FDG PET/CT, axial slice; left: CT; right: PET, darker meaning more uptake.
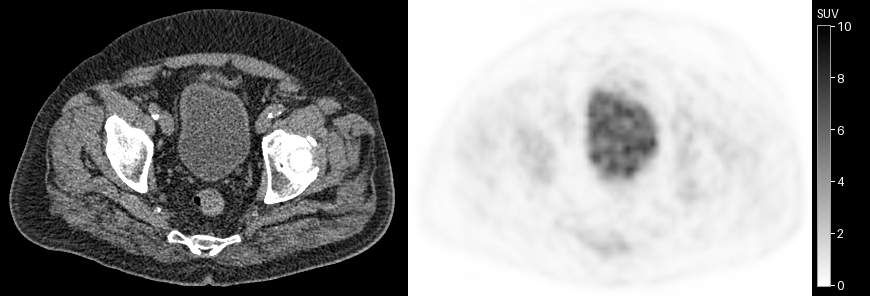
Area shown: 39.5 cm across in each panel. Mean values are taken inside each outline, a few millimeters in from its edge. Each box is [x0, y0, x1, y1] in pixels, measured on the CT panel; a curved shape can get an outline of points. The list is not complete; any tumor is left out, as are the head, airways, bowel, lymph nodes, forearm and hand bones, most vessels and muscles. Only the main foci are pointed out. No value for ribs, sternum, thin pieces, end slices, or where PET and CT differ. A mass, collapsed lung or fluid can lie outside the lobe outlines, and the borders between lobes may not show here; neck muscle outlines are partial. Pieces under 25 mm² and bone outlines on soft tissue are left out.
Pelvis.
| Structure | Location | Uptake |
|---|---|---|
| bladder | [178, 84, 249, 169] | SUV up to 7.8 here |
| left external iliac or femoral artery | [265, 104, 284, 117] | - |
| right external iliac or femoral artery | [148, 103, 158, 119] | - |
| left external iliac or femoral vein | [256, 113, 271, 132] | - |
| right external iliac or femoral vein | [159, 110, 172, 134] | - |
| left gluteus maximus | [228, 212, 368, 262] | mean SUV 0.6 |
| right gluteus maximus | [51, 190, 167, 259] | mean SUV 0.6 |
| left gluteus medius | [319, 164, 364, 212] | mean SUV 0.8 |
| right gluteus medius | [51, 112, 95, 192] | mean SUV 0.9 |
| left gluteus minimus | [310, 140, 344, 196] | mean SUV 0.9 |
| right gluteus minimus | [81, 110, 117, 180] | mean SUV 0.9 |
| left iliopsoas muscle | [279, 104, 331, 132] | mean SUV 1.0 |
| right iliopsoas muscle | [104, 92, 151, 131] | mean SUV 0.7 |
| left iliac bone and acetabulum | [262, 129, 317, 203] | mean SUV 1.3 |
| right iliac bone and acetabulum | [105, 115, 152, 192] | mean SUV 1.8 |
| sacrum | [168, 230, 240, 254] | mean SUV 1.9 |
| left femur | [291, 150, 315, 170] | - |